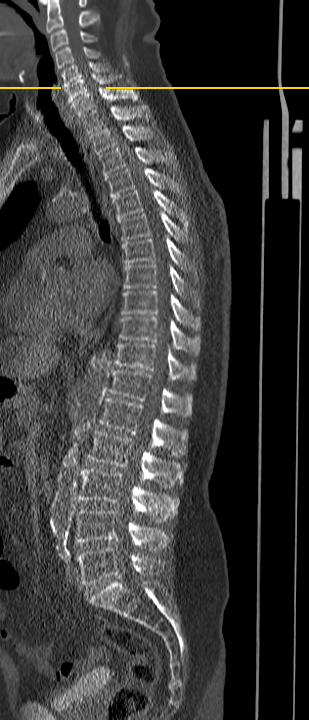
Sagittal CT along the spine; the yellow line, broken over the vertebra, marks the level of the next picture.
The line runs through the body of C6.
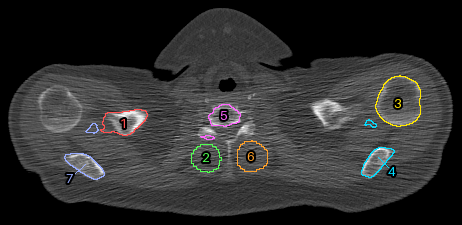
CT, axial slice, bone window.
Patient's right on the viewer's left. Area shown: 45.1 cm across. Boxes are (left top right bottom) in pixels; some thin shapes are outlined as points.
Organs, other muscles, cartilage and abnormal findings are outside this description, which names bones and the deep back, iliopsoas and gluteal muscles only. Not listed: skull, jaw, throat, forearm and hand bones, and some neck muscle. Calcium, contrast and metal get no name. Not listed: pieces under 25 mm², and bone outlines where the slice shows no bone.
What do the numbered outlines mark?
1: right clavicle
2: right deep back muscles (part)
3: left humerus
4: left scapula
5: C6 vertebra
6: left deep back muscles (part)
7: right scapula
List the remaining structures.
Part of C7: (238 124 255 134) and (199 127 215 135) and (227 140 233 147)
Left clavicle: (310 99 364 128)
Right humerus: (37 85 83 133)